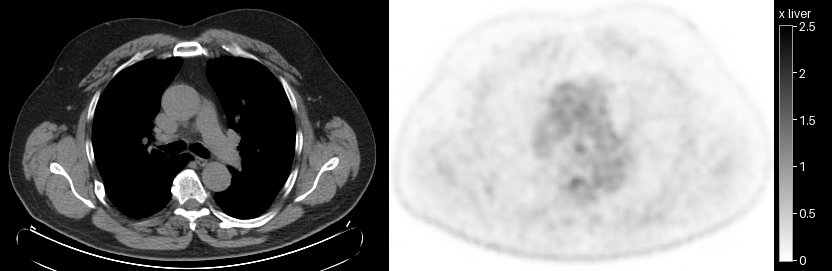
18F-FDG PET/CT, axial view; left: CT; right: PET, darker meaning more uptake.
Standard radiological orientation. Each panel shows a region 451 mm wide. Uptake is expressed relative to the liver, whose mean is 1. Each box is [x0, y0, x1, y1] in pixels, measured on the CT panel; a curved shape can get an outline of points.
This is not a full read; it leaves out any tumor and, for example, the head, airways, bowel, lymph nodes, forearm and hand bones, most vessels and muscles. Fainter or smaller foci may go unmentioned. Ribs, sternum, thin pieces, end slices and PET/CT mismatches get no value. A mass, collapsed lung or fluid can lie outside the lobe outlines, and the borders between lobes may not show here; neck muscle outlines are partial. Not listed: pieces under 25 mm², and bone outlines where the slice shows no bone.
The slice passes through the chest.
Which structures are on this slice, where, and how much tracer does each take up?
| Structure | Location | Uptake |
|---|---|---|
| lower lobe of the left lung | [215, 167, 278, 218] | about 0.3 x liver |
| lower lobe of the right lung | [101, 155, 192, 218] | about 0.3 x liver |
| upper lobe of the left lung | [207, 57, 294, 189] | about 0.3 x liver |
| upper lobe of the right lung | [92, 57, 182, 173] | about 0.2 x liver |
| aorta | [162, 85, 198, 118] and [202, 162, 230, 192] | about 0.8 x liver |
| pulmonary artery | [198, 107, 237, 162] | about 0.8 x liver |
| left paraspinal muscles | [197, 217, 229, 238] | about 0.3 x liver |
| right paraspinal muscles | [159, 216, 187, 236] | about 0.4 x liver |
| left scapula | outline 333,158 338,160 337,164 331,169 324,170 320,174 314,188 304,197 297,200 298,197 306,193 313,186 322,166 | - |
| right scapula | outline 53,163 62,167 70,178 74,190 82,198 90,201 93,206 86,204 75,195 70,182 64,175 51,170 50,167 | - |
| sternum | [173, 42, 203, 56] | - |
| vertebrae (parts of two levels) | [175, 171, 205, 203] and [175, 209, 208, 220] and [190, 221, 194, 229] | about 0.9 x liver |
| right ribs | [114, 60, 133, 75] and [88, 94, 97, 118] and [86, 142, 93, 164] and [95, 181, 105, 204] and [171, 190, 176, 198] | - |
| left ribs | [240, 51, 257, 60] and [281, 79, 296, 109] and [295, 133, 302, 153] and [284, 172, 296, 195] and outline 211,206 235,220 254,220 268,214 271,217 260,225 228,227 | - |